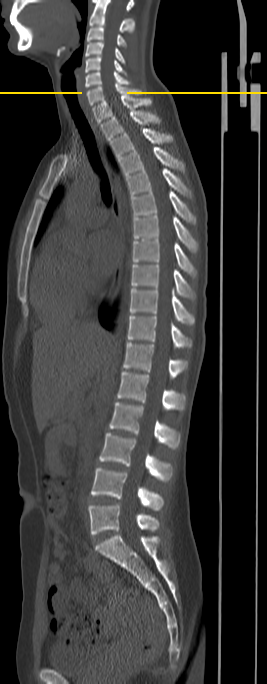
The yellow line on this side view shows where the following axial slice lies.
The slice is at C7.
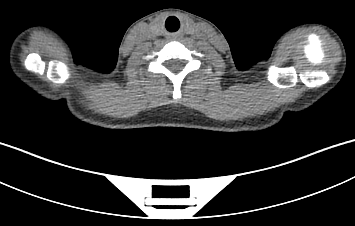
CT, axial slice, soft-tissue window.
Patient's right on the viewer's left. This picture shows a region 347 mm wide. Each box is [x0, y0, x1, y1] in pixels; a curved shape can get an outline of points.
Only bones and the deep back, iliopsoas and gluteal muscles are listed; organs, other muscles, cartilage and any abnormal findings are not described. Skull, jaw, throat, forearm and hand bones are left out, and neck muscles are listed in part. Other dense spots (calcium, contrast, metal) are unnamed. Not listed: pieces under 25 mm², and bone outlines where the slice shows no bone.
The C7 vertebra is at outline 169,43 182,44 202,55 198,57 190,53 192,60 199,61 199,66 185,73 179,84 179,97 174,97 174,83 170,77 149,68 158,55 151,59 143,57 159,52. Left clavicle: [267, 67, 297, 87]. Right clavicle: [47, 63, 70, 82]. The left humerus is at [303, 34, 325, 66]. Left scapula at [300, 65, 328, 87]. Right scapula at [25, 53, 44, 73]. Left deep back muscles (part): [183, 81, 201, 102]. The right deep back muscles (part) are at [146, 81, 168, 100].